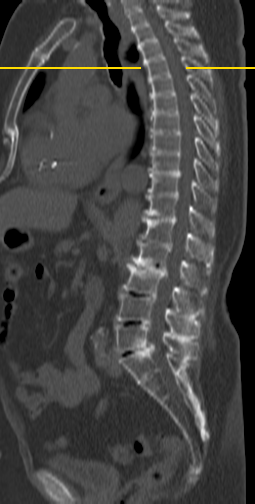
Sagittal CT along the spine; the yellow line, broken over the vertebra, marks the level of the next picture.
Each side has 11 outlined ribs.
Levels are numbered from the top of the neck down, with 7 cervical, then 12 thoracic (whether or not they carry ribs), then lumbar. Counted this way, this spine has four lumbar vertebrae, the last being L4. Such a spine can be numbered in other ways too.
Level: T4.
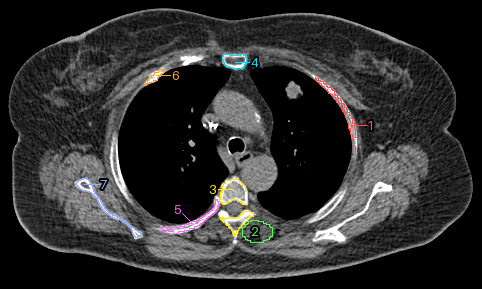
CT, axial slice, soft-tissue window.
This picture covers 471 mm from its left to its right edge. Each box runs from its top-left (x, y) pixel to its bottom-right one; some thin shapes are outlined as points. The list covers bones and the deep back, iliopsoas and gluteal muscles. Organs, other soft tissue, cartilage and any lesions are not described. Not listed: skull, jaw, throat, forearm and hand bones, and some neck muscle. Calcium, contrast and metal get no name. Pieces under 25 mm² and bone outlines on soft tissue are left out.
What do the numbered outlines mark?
1: left 3rd rib
2: left deep back muscles
3: T4 vertebra
4: sternum
5: right 5th rib
6: right 3rd rib
7: right scapula
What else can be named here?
Part of T5: (219, 211) to (227, 217)
Left 4th rib: (308, 191) to (344, 222)
Right 4th rib: outline (114, 137) (117, 144) (118, 166) (130, 202) (119, 188) (111, 169) (111, 143)
Left scapula: outline (378, 182) (391, 188) (377, 192) (361, 214) (340, 227) (339, 230) (345, 237) (343, 240) (314, 239) (317, 231) (331, 228) (360, 212)
Right deep back muscles: (198, 223) to (230, 245)